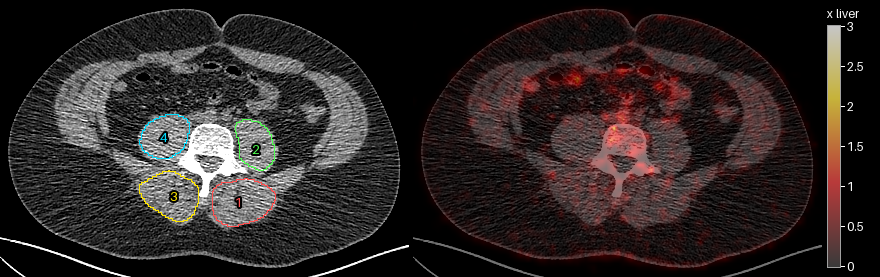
FDG PET/CT, axial view; CT on the left, PET fused with CT on the right.
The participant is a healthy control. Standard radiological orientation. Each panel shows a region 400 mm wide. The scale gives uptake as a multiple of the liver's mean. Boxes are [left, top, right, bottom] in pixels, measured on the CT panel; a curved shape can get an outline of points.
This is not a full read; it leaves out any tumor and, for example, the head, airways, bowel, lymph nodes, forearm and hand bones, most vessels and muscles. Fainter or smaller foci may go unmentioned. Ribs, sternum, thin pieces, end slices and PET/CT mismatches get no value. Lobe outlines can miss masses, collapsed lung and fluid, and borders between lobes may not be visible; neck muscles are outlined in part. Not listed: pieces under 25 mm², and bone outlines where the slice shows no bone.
The slice passes through the abdomen.
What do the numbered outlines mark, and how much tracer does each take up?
1: left deep back muscles, mean uptake 0.2 times the liver's
2: left psoas, mean uptake 0.1 times the liver's
3: right deep back muscles, mean uptake 0.2 times the liver's
4: right psoas, mean uptake 0.1 times the liver's
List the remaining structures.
Left common iliac artery: [221, 110, 231, 120]
Right common iliac artery: [205, 107, 215, 115]
Left common iliac vein: [204, 116, 217, 121]
Right common iliac vein: [193, 113, 201, 120]
Vertebra: [178, 124, 246, 195]; mean uptake 0.7 times the liver's